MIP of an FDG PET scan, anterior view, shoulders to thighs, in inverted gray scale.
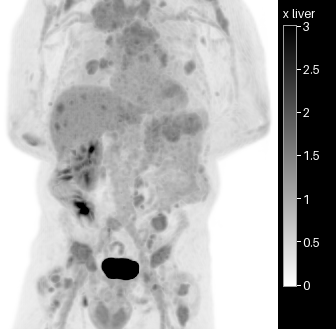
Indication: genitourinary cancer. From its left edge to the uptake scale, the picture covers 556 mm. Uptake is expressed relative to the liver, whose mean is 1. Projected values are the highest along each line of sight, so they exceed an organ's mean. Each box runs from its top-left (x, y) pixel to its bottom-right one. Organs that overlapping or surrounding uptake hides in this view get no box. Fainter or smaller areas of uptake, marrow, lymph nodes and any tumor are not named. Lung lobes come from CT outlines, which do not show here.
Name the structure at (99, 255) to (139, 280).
Bladder, peak above the display maximum of 3 x liver.
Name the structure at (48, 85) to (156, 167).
Liver, around 1.1 on the scale as projected.
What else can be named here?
Right kidney: (67, 136) to (104, 194); peak above the display maximum of 3 x liver
Heart: (109, 61) to (190, 116); up to 1.4 x liver
Increased uptake in the chest, near the midline covers (123, 21) to (154, 44) (up to 1.7 x liver). Focal uptake in the chest, near the midline, at (125, 39) to (137, 55): up to 1.6 x liver. Focal uptake in the right lung field, in or next to the lower lobe of the right lung, at (99, 59) to (107, 68): up to 1.6 x liver. Focal uptake in the lower neck, right of the midline, at (112, 0) to (133, 14): up to 1.5 x liver. There is a focus of increased uptake in the lower neck, left of the midline (up to 1.5 x liver), at (142, 0) to (150, 12). Focal uptake in the chest, left of the midline, at (160, 53) to (166, 66): up to 1.5 x liver.
Further areas of uptake project over the abdomen or pelvis at (73, 200) to (90, 215); peak above the display maximum of 3 x liver.